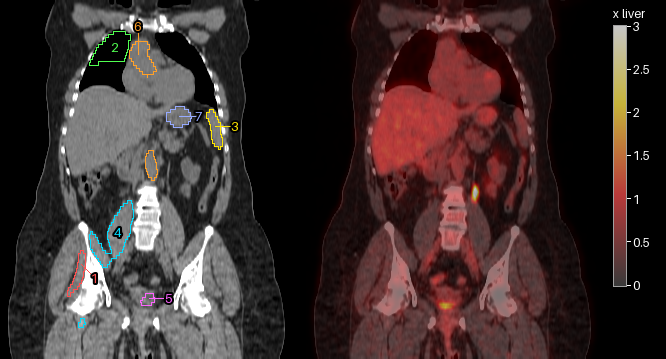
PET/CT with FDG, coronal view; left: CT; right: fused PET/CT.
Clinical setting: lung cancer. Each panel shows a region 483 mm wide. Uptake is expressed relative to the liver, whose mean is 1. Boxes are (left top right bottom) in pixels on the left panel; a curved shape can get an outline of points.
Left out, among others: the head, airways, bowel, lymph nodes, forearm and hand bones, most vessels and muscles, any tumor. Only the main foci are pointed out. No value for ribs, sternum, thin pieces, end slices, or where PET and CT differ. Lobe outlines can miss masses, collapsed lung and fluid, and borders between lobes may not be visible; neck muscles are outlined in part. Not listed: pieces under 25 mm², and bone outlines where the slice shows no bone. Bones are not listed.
The plane lies in the middle of the trunk.
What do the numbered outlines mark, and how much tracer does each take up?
1: right gluteus minimus, mean uptake 0.4 times the liver's
2: right upper lobe, mean uptake 0.3 times the liver's
3: spleen, mean uptake 0.6 times the liver's
4: right iliopsoas, mean uptake 0.3 times the liver's
5: urinary bladder, peak uptake 1.9 times the liver's mean
6: aorta, mean uptake 0.7 times the liver's
7: stomach, mean uptake 0.9 times the liver's
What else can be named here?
Liver: (66 87 170 177); mean uptake on this slice 1.0 times the whole liver's mean
Left lower lobe: (199 97 217 108)
Right lower lobe: (79 87 83 90)
Right middle lobe: (79 62 124 90); mean uptake 0.3 times the liver's
Left upper lobe: outline 167,31 170,31 171,34 173,31 176,31 177,34 182,34 184,40 188,41 189,46 199,53 213,87 213,96 201,96 200,99 195,99 194,72 191,68 185,68 184,65 181,65 181,62 177,61 176,58 171,58 170,55 167,55 165,50 162,49 160,41 157,40 156,34 166,34; mean uptake 0.2 times the liver's
Pancreas: (163 131 184 152) and (123 153 128 164); mean uptake 0.5 times the liver's
Myocardium: outline 166,66 183,66 193,75 194,93 190,99 186,99 185,102 158,102 155,99 154,87 156,93 163,97 164,100 181,100 182,97 186,97 189,93 188,75 184,74 183,71 168,71 167,74 164,74 161,69 165,69
Right atrium: (122 62 150 99); mean uptake 0.7 times the liver's
Left ventricle: (152 72 189 99); mean uptake 0.7 times the liver's
Left iliac vein: (154 237 171 274)
Right iliac vein: outline 132,237 133,242 130,252 127,252 124,256 124,261 120,265 119,271 114,271 115,262 119,256 122,255 126,243 128,243
Inferior vena cava: (131 150 140 183) and (137 100 146 108) and (134 140 136 143)
Portal and splenic vein: (160 134 162 139)
Pulmonary artery: (150 50 163 65)
Left gluteus medius: (210 234 236 296); mean uptake 0.2 times the liver's
Right gluteus medius: (48 228 81 305); mean uptake 0.3 times the liver's
Left gluteus minimus: (202 256 218 299); mean uptake 0.3 times the liver's
Left iliopsoas: (162 197 201 271) and (201 322 208 330); mean uptake 0.2 times the liver's
On PET there is increased uptake at (136 303 139 308), in or next to the urinary bladder (peak uptake 2.1 times the liver's mean).
Further areas of uptake in the abdomen or pelvis: (166 187 171 199); peak above 3 times the liver's mean, the top of the scale.